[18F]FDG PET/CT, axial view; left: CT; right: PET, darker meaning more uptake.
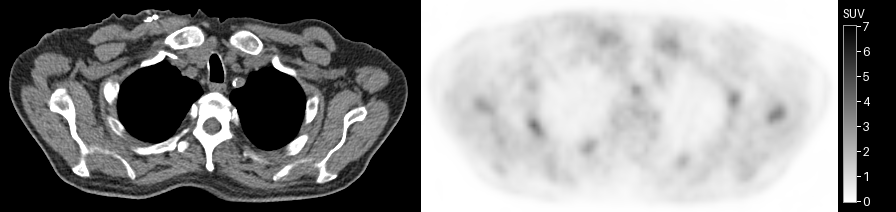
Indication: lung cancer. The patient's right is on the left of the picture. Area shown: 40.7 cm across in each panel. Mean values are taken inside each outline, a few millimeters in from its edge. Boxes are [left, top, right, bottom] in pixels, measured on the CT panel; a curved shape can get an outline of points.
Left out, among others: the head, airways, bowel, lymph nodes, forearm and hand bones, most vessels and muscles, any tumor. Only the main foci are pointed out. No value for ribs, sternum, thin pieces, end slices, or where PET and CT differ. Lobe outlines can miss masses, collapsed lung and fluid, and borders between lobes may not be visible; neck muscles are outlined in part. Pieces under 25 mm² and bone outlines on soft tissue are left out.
Chest.
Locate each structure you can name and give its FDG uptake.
[{"structure": "left upper lobe", "location": "[231, 68, 304, 148]", "uptake": "SUVmean about 0.4"}, {"structure": "right upper lobe", "location": "[118, 63, 200, 142]", "uptake": "SUVmean about 0.5"}, {"structure": "left thyroid lobe", "location": "[224, 52, 235, 63]"}, {"structure": "right thyroid lobe", "location": "[194, 43, 215, 66]", "uptake": "SUVmean about 1.6"}, {"structure": "left deep back muscles", "location": "[215, 143, 242, 168]", "uptake": "SUVmean about 1.0"}, {"structure": "right deep back muscles", "location": "[175, 140, 204, 167]", "uptake": "SUVmean about 0.9"}, {"structure": "left clavicle", "location": "[232, 32, 262, 54]", "uptake": "SUVmean about 2.2"}, {"structure": "right clavicle", "location": "[163, 27, 202, 48]", "uptake": "SUVmean about 2.1"}, {"structure": "left scapula", "location": "outline 359,106 365,108 365,116 348,126 343,143 325,162 325,169 333,176 331,178 319,181 317,165 307,165 302,170 293,168 275,178 287,161 316,155 324,157 340,141 345,115", "uptake": "SUVmean about 2.4"}, {"structure": "right scapula", "location": "outline 58,89 66,90 73,103 76,131 86,148 122,154 133,167 133,176 129,175 122,161 107,154 93,155 85,163 87,175 74,171 82,159 80,147 72,138 65,117 49,107 51,96", "uptake": "SUVmean about 2.1"}, {"structure": "vertebrae (parts of three levels)", "location": "[200, 94, 230, 105] and [194, 106, 231, 170] and [178, 141, 185, 150]", "uptake": "SUVmean about 1.2"}, {"structure": "right ribs", "location": "[140, 52, 165, 67] and [104, 84, 119, 102] and [191, 106, 197, 117] and [109, 118, 123, 134] and [138, 136, 179, 153]"}, {"structure": "left ribs", "location": "[272, 58, 294, 76] and [306, 98, 317, 122] and [232, 110, 237, 121] and [288, 137, 305, 154]"}]